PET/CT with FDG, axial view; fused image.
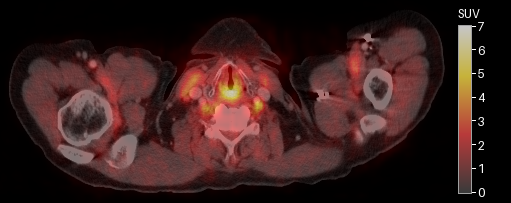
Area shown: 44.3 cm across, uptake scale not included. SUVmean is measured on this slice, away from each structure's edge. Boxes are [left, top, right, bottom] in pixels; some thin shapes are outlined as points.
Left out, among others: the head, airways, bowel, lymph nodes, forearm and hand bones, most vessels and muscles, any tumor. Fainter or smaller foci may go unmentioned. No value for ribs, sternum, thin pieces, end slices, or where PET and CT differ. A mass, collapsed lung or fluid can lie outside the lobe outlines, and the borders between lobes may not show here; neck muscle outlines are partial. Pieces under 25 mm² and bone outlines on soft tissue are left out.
Level of the middle cervical spine.
| Structure | Location | Uptake |
|---|---|---|
| right thyroid lobe | [203, 86, 206, 96] | - |
| left deep back muscles (part) | [240, 140, 262, 160] | SUVmean 1.3 |
| right deep back muscles (part) | [194, 140, 219, 162] | SUVmean 1.3 |
| left clavicle | [356, 131, 361, 139] | - |
| right clavicle | [107, 135, 137, 167] | SUVmean 0.7 |
| left humerus | [364, 68, 392, 110] | SUVmean 0.5 |
| right humerus | [58, 89, 112, 146] | SUVmean 0.4 |
| left scapula | [361, 115, 386, 133] | - |
| right scapula | [58, 144, 92, 163] | SUVmean 0.4 |
| cervical vertebrae (parts of two levels) | [220, 104, 247, 120] and outline 219,106 231,123 248,111 245,127 258,123 259,128 256,134 243,134 227,157 226,144 218,137 206,136 202,122 215,124 214,115 | - |
There is a focus of increased uptake in the middle of the neck, near the midline, in front of the spine (peak SUV 6.6 in this picture), at [219, 78, 240, 101]. Focal uptake in the middle of the neck, left of the midline, beside the spine, at [254, 101, 262, 111]: peak SUV 4.7 in this picture. There is a focus of increased uptake in the middle of the neck, right of the midline, beside the spine (peak SUV 4.3 in this picture), at [203, 105, 210, 111]. Focal uptake in the middle of the neck, right of the midline, in front of the spine, at [190, 77, 195, 84]: peak SUV 3.9 in this picture.